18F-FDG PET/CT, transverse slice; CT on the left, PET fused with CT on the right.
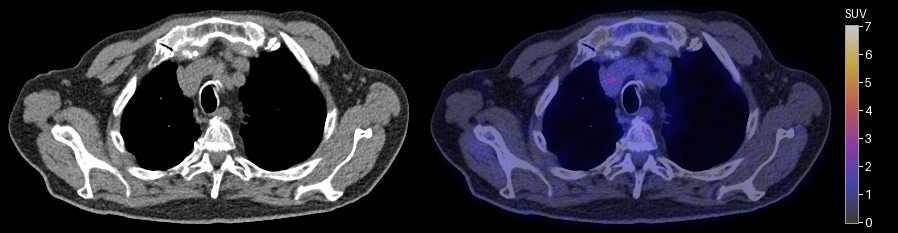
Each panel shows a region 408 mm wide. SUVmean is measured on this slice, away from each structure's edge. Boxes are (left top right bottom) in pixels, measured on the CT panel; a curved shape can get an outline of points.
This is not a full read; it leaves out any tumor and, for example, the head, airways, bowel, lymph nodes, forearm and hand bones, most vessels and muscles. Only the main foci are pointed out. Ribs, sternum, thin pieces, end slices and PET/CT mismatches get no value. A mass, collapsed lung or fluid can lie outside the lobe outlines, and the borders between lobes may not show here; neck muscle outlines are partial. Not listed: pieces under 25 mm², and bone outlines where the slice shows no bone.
Thoracic level.
On this slice:
Left upper lobe: (240 50 325 169); SUVmean 0.3
Right upper lobe: (122 62 199 169); SUVmean 0.4
Left thyroid lobe: (216 63 223 75)
Left deep back muscles: (222 175 250 194); SUVmean 0.6
Right deep back muscles: (180 173 211 192); SUVmean 0.5
Right clavicle: (183 50 195 56)
Left scapula: outline 357,129 370,129 371,135 357,141 351,157 332,177 330,184 340,195 330,199 319,189 311,189 297,197 300,186 320,183 349,155
Right scapula: outline 56,125 74,129 85,148 115,169 123,181 110,170 93,167 88,173 91,196 80,195 78,191 84,186 85,177 74,151 54,137 52,129; SUVmean 0.9
Sternum: (184 17 248 45)
Vertebrae (parts of two levels): (200 119 234 149) and (183 155 211 178) and (222 156 248 180) and (211 171 222 197); SUVmean 1.4
Right ribs: (149 45 163 67) and (114 79 134 115) and (112 131 124 152) and outline 198,142 200,153 183,172 179,168 173,174 168,172 161,177 143,178 129,171 131,168 144,168 151,172 167,172 188,157
Left ribs: outline 283,35 288,36 301,48 316,73 316,81 312,80 306,68 294,55 and (323 108 335 140) and outline 234,156 266,172 279,172 316,159 318,161 302,177 283,180 261,174 251,175